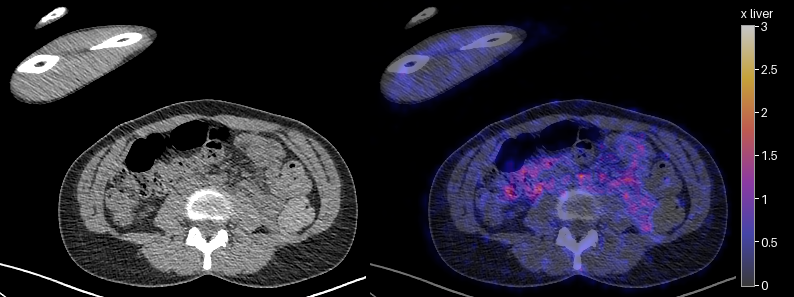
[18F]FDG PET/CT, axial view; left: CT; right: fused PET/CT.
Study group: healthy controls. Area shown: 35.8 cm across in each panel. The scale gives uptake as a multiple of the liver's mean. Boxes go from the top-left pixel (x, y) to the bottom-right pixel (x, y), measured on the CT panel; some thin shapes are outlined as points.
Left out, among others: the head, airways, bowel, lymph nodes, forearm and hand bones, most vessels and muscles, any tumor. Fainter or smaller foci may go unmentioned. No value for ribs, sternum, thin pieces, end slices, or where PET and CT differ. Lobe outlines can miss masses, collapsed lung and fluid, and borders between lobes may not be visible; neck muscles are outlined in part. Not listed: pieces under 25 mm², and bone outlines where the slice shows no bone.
The slice passes through the abdomen.
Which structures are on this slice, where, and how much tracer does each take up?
[{"structure": "right kidney", "location": "(141, 208) to (150, 216)"}, {"structure": "aorta", "location": "(210, 175) to (224, 187)"}, {"structure": "left deep back muscles", "location": "(215, 238) to (268, 273)", "uptake": "mean uptake 0.2 times the liver's"}, {"structure": "right deep back muscles", "location": "(146, 238) to (200, 273)", "uptake": "mean uptake 0.2 times the liver's"}, {"structure": "left psoas", "location": "(235, 193) to (259, 228)", "uptake": "mean uptake 0.3 times the liver's"}, {"structure": "right psoas", "location": "(155, 190) to (185, 228)", "uptake": "mean uptake 0.2 times the liver's"}, {"structure": "vertebrae (parts of two levels)", "location": "(190, 192) to (211, 200) and (192, 213) to (202, 217) and (187, 227) to (197, 245) and (218, 230) to (226, 240) and outline (198, 234) (207, 244) (217, 235) (220, 235) (225, 243) (209, 252) (209, 268) (204, 268) (206, 255) (203, 250) (192, 245) (193, 238)"}]